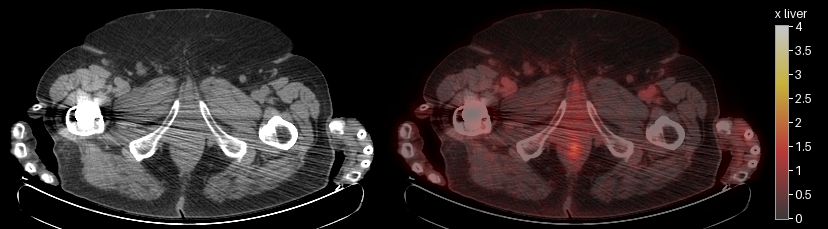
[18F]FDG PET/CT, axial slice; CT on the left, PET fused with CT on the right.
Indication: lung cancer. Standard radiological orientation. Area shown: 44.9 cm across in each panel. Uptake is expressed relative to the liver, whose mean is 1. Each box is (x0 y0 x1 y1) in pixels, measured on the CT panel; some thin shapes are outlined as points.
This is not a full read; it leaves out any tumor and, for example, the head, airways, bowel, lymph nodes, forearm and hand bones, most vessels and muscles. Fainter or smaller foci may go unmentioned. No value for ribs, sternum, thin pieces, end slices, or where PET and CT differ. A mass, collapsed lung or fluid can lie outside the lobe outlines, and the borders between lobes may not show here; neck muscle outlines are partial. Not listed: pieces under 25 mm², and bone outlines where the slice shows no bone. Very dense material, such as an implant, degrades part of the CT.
Pelvis.
On this slice:
- Left gluteus maximus: (206 158 298 201); mean uptake 0.2 times the liver's
- Right gluteus maximus: (80 144 161 198); mean uptake 0.3 times the liver's
- Left iliopsoas: (266 108 275 116)
- Left inferior pubic (ischiopubic) ramus and ischium: outline 200,101 206,106 217,126 229,136 245,143 245,152 239,160 227,155 221,148 202,116; mean uptake 0.4 times the liver's
- Right inferior pubic (ischiopubic) ramus and ischium: outline 176,101 179,105 177,112 156,142 154,151 148,157 137,160 130,150 130,143 159,128; mean uptake 0.4 times the liver's
- Left femur: (260 116 297 149); mean uptake 0.3 times the liver's
- Right femur: (66 101 103 136); mean uptake 0.4 times the liver's